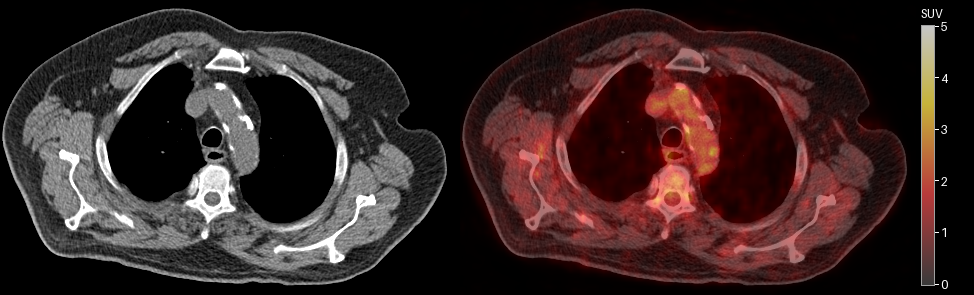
18F-FDG PET/CT, transverse slice; CT on the left, PET fused with CT on the right.
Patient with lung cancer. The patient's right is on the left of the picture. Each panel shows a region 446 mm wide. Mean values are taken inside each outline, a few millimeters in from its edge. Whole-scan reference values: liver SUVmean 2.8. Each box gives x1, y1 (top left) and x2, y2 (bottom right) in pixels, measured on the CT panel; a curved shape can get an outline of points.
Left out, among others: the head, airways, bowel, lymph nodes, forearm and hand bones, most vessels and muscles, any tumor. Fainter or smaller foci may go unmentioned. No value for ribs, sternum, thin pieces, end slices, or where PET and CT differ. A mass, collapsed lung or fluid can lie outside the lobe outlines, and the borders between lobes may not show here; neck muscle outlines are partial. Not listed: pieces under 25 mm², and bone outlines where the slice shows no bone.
Thoracic level.
[{"structure": "upper lobe of the left lung", "location": "x1=241 y1=77 x2=334 y2=221", "uptake": "mean SUV 0.5, well below the liver"}, {"structure": "upper lobe of the right lung", "location": "x1=109 y1=65 x2=203 y2=198", "uptake": "mean SUV 0.5, well below the liver"}, {"structure": "aorta", "location": "x1=212 y1=91 x2=259 y2=172", "uptake": "mean SUV 2.2, below the liver"}, {"structure": "left paraspinal muscles", "location": "x1=214 y1=214 x2=248 y2=243", "uptake": "mean SUV 0.9"}, {"structure": "right paraspinal muscles", "location": "x1=166 y1=210 x2=202 y2=237", "uptake": "mean SUV 1.0"}, {"structure": "left scapula", "location": "outline 359,195 372,195 375,202 361,207 355,221 335,238 334,246 342,259 331,261 324,247 276,250 280,245 306,247 329,237 353,219", "uptake": "mean SUV 1.1"}, {"structure": "right scapula", "location": "outline 61,150 78,156 72,180 84,200 93,208 108,207 125,215 134,227 113,214 110,217 103,214 104,211 96,210 85,213 73,229 66,224 66,220 78,212 80,198 69,179 71,165 60,157", "uptake": "mean SUV 1.1"}, {"structure": "sternum", "location": "x1=206 y1=49 x2=247 y2=72"}, {"structure": "vertebrae (parts of two levels)", "location": "x1=183 y1=167 x2=234 y2=221 and x1=201 y1=228 x2=207 y2=238", "uptake": "mean SUV 2.1"}, {"structure": "right ribs", "location": "outline 167,59 171,60 164,63 145,82 123,112 118,113 118,107 137,86 144,74 and outline 98,139 105,145 106,158 113,174 111,180 117,187 109,181 101,169 97,153 and x1=190 y1=179 x2=196 y2=191"}, {"structure": "left ribs", "location": "x1=289 y1=73 x2=322 y2=109 and x1=334 y1=142 x2=347 y2=184 and x1=292 y1=224 x2=303 y2=227"}]